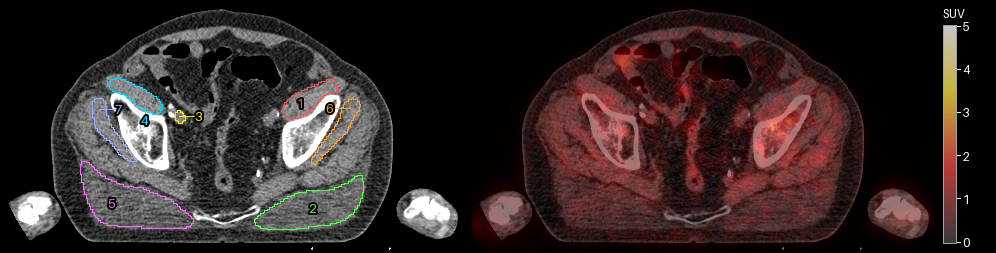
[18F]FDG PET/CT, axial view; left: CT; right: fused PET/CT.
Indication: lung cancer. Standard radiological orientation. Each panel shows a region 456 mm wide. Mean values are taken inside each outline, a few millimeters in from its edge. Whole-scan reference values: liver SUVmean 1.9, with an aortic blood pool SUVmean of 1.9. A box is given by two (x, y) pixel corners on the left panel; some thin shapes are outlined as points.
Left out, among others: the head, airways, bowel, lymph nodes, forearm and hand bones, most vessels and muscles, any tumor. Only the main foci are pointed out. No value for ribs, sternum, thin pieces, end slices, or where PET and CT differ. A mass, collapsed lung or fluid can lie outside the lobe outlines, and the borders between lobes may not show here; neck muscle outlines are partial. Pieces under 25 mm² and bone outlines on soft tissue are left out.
Pelvis.
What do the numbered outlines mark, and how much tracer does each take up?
1: left iliopsoas muscle, mean SUV 0.8
2: left gluteus maximus, mean SUV 0.6
3: right external iliac vein
4: right iliopsoas muscle, mean SUV 0.9
5: right gluteus maximus, mean SUV 0.6
6: left gluteus minimus, mean SUV 0.8
7: right gluteus minimus, mean SUV 0.9
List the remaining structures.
Left external iliac artery: (271, 109)-(279, 117)
Right external iliac artery: (169, 104)-(176, 115)
Left external iliac vein: (263, 112)-(274, 126)
Left gluteus medius: outline (364, 107) (373, 115) (373, 126) (359, 160) (337, 182) (307, 185) (304, 176) (316, 169) (349, 137); mean SUV 1.0
Right gluteus medius: (70, 106)-(117, 174); mean SUV 0.8
Left iliac bone: (283, 95)-(339, 166); mean SUV 1.3
Right iliac bone and acetabulum: (110, 93)-(168, 169); mean SUV 0.9
Coccyx or lowest sacrum: outline (254, 206) (259, 207) (259, 211) (230, 223) (218, 223) (208, 218) (197, 218) (194, 215) (195, 210) (209, 216) (224, 213) (242, 215)